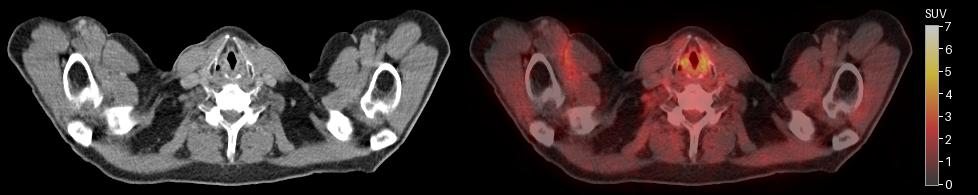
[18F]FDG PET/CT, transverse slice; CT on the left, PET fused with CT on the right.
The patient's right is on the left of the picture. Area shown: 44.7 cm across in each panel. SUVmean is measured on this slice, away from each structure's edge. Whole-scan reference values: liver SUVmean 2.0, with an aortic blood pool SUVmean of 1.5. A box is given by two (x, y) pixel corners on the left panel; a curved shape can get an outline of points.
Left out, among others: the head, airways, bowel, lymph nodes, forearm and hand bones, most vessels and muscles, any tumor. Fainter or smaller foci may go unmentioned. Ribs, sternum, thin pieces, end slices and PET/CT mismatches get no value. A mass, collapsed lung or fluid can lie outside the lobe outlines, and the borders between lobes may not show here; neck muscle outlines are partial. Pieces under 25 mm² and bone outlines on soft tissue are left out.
Level of the lower cervical spine.
On this slice:
Right thyroid lobe: (202, 70)-(207, 78)
Left deep back muscles (part): (240, 129)-(268, 158); SUVmean 1.2
Right deep back muscles (part): (192, 127)-(222, 157); SUVmean 1.5
Left clavicle: (325, 110)-(351, 138); SUVmean 0.9
Right clavicle: (104, 106)-(137, 132); SUVmean 1.0
Left humerus: (360, 64)-(401, 119); SUVmean 0.5
Right humerus: (63, 54)-(102, 114); SUVmean 0.5
Left scapula: (371, 130)-(395, 150); SUVmean 0.6
Right scapula: (68, 120)-(90, 146); SUVmean 0.7
Cervical vertebrae (parts of two levels): (202, 85)-(257, 102) and outline (246, 98) (249, 99) (246, 105) (249, 109) (261, 105) (265, 108) (256, 120) (240, 125) (230, 160) (227, 157) (229, 133) (222, 124) (207, 121) (200, 105) (212, 109) (218, 106) (220, 99); SUVmean 1.7
There is a focus of increased uptake in the lower neck, near the midline, in front of the spine (peak SUV 4.5 in this picture), at (217, 52)-(247, 75).